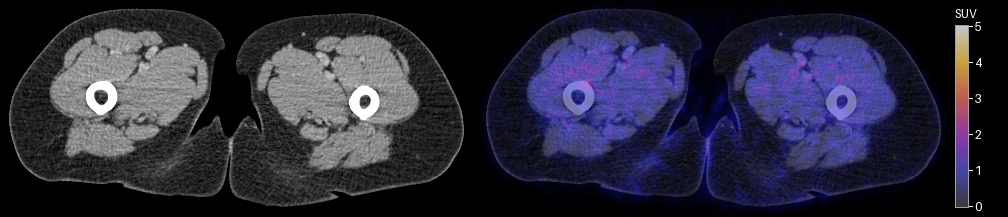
18F-FDG PET/CT, axial view; CT on the left, PET fused with CT on the right.
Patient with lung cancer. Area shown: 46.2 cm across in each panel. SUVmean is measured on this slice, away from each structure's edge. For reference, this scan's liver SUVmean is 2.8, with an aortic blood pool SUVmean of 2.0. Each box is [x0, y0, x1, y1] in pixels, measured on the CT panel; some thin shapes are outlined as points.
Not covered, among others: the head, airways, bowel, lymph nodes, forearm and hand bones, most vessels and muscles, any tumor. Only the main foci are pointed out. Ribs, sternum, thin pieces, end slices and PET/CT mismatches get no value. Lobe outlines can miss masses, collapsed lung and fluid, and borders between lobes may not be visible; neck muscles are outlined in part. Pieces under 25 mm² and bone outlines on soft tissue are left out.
Upper thighs.
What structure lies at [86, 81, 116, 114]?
Right femur, SUVmean 0.9.
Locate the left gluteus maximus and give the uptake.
At [318, 126, 388, 165]; SUVmean 0.7.
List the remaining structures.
Right gluteus maximus: [75, 125, 129, 155]; SUVmean 0.7
Left femur: [349, 85, 379, 119]; SUVmean 0.9